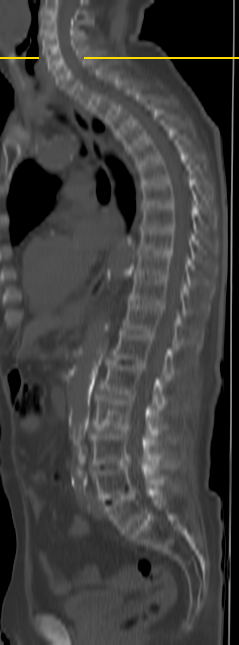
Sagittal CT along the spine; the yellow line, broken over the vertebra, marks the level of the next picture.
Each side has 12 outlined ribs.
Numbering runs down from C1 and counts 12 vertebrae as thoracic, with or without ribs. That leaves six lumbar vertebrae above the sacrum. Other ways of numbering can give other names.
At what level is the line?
The slice is at C5.
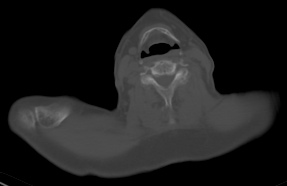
Transverse CT slice, bone window.
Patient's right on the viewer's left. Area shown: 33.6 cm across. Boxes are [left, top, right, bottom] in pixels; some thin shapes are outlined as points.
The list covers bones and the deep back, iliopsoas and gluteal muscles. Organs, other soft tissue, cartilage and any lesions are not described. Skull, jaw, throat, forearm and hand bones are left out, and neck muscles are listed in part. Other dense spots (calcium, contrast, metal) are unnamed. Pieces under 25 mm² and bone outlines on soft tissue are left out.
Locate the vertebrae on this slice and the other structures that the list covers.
C5 vertebra: outline 179,59 186,65 178,63 174,71 168,74 156,75 148,69 143,79 144,83 141,81 141,73 145,71 145,66 153,66 161,60 173,63. Part of C6: outline 182,69 187,70 187,81 177,84 174,88 170,108 165,105 165,100 156,87 152,83 146,84 144,79 149,76 158,85 166,88. The right clavicle is at [35, 108, 67, 123]. Right scapula at [23, 113, 34, 125]. Left deep back muscles (part): [179, 106, 191, 120]. Right deep back muscles (part): [144, 110, 158, 124].